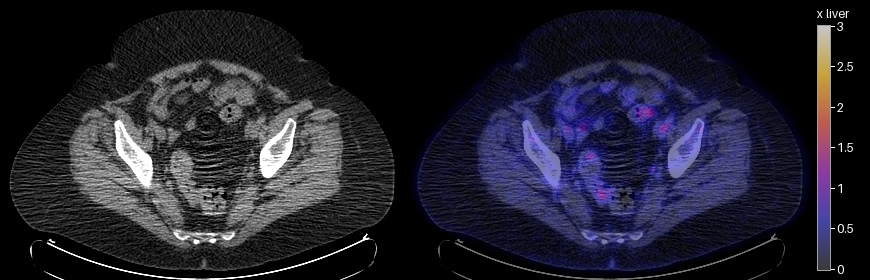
FDG PET/CT, transverse slice; left: CT; right: fused PET/CT.
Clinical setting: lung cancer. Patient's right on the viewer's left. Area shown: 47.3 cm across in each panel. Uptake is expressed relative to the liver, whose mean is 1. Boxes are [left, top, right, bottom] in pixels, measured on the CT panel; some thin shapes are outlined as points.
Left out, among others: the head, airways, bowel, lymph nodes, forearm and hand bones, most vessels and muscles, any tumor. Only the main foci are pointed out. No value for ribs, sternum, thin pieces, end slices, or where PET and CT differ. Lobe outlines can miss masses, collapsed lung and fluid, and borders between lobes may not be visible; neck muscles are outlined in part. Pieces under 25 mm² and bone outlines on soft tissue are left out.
Pelvis.
| Structure | Location | Uptake |
|---|---|---|
| left external iliac artery | [257, 116, 264, 124] | - |
| right external iliac artery | [149, 120, 156, 128] | - |
| left external iliac vein | [248, 123, 259, 138] | - |
| right external iliac vein | [155, 127, 165, 141] | - |
| left gluteus maximus | outline 334,173 336,187 330,194 277,218 249,238 239,237 244,224 266,202 306,180 | about 0.3 x liver |
| right gluteus maximus | outline 78,176 106,181 129,194 159,217 174,239 164,240 137,222 97,202 82,189 | about 0.3 x liver |
| left gluteus medius | [274, 122, 339, 188] | about 0.3 x liver |
| right gluteus medius | [72, 124, 136, 188] | about 0.3 x liver |
| left gluteus minimus | outline 305,121 311,125 306,150 299,160 285,168 296,148 300,126 | about 0.3 x liver |
| right gluteus minimus | outline 102,120 108,122 114,147 129,171 120,167 106,152 100,138 | about 0.4 x liver |
| left iliopsoas muscle | outline 296,104 303,105 302,111 289,118 269,140 261,143 257,138 258,129 279,112 | about 0.3 x liver |
| right iliopsoas muscle | [114, 109, 151, 150] | about 0.4 x liver |
| left iliac bone | [260, 119, 295, 177] | about 0.5 x liver |
| right iliac bone | [114, 121, 152, 188] | about 0.5 x liver |
| coccyx or lowest sacrum | [174, 230, 233, 243] | - |